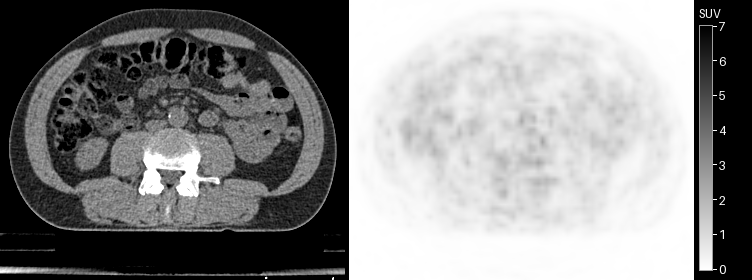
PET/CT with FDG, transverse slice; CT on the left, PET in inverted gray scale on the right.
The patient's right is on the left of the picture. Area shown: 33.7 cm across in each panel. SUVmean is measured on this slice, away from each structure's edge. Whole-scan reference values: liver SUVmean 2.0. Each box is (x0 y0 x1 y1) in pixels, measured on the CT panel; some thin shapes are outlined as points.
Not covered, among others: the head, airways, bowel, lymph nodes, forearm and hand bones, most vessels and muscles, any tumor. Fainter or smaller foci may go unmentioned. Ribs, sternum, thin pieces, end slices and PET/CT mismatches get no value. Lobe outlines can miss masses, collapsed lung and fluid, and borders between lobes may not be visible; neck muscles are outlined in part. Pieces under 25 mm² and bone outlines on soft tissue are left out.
The slice passes through the abdomen.
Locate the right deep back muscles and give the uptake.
At (86 184 163 223); SUVmean 0.7.
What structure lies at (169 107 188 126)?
Aorta, SUVmean 1.6, below the liver.
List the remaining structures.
Right kidney: (76 138 106 168)
Left psoas: (200 134 232 174); SUVmean 0.8
Vertebrae (parts of two levels): (139 149 218 196) and (147 182 161 193) and (176 185 190 194); SUVmean 1.6
Left deep back muscles: (175 186 252 225); SUVmean 0.7
Inferior vena cava: (149 120 165 126)
Right psoas: (110 132 145 173); SUVmean 0.9